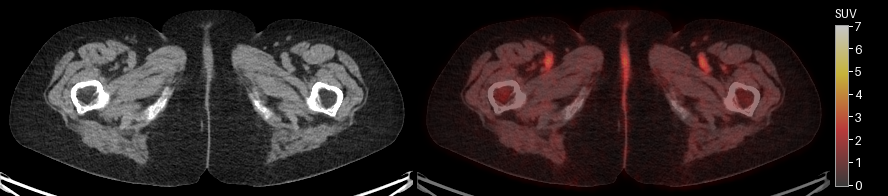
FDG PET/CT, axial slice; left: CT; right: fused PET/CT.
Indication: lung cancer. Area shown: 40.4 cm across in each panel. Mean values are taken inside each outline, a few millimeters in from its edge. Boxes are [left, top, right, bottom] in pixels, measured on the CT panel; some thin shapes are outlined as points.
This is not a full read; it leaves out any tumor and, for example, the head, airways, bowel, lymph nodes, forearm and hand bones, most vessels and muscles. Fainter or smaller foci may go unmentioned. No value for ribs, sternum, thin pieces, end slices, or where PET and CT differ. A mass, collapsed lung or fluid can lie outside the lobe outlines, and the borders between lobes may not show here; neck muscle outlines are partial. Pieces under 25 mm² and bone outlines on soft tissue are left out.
Pelvic level.
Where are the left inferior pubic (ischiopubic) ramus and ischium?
At [250, 92, 271, 118].
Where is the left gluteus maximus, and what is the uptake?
At [272, 123, 338, 157]; SUVmean 0.8.
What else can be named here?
Right femur: [70, 80, 109, 113]; SUVmean 1.0
Right gluteus maximus: [75, 121, 146, 160]; SUVmean 0.8
Right inferior pubic (ischiopubic) ramus and ischium: outline 166,88 170,89 170,93 163,107 148,120 144,115 144,111 161,97
Left femur: [306, 82, 342, 115]; SUVmean 1.1